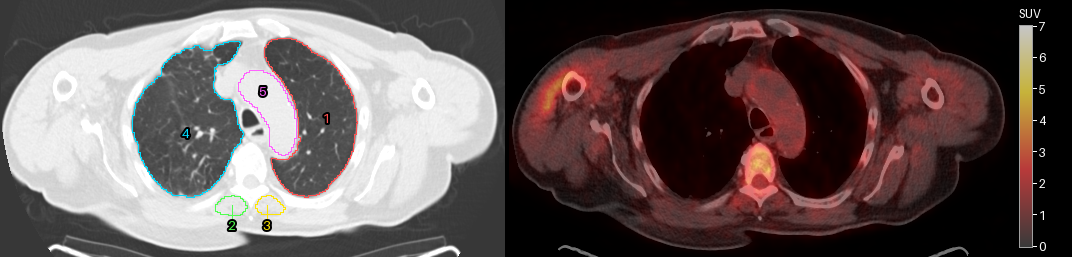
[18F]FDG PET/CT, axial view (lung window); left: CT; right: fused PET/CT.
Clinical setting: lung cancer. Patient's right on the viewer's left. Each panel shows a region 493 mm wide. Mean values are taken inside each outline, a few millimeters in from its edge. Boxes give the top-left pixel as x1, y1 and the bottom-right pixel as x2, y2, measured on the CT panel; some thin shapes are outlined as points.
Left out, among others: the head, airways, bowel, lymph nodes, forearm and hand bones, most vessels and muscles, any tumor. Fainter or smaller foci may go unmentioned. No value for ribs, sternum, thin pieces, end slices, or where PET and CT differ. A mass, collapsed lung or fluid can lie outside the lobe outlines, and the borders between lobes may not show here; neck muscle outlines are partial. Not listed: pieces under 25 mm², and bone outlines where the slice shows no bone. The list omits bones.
Thoracic level.
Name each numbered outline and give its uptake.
1: left upper lobe, SUVmean 0.4
2: right deep back muscles, SUVmean 1.4
3: left deep back muscles, SUVmean 1.1
4: right upper lobe, SUVmean 0.4
5: aorta, SUVmean 1.3
Focal uptake in the right arm or shoulder, at x1=33 y1=71 x2=60 y2=112: peak SUV 3.8 in this picture.